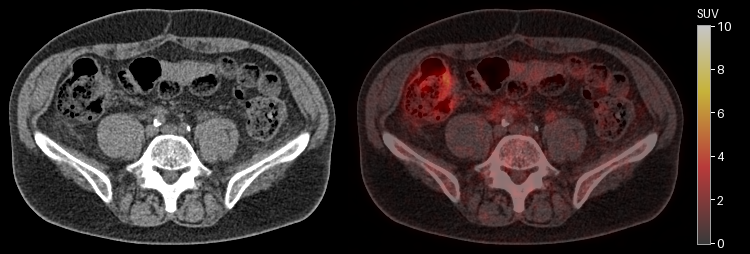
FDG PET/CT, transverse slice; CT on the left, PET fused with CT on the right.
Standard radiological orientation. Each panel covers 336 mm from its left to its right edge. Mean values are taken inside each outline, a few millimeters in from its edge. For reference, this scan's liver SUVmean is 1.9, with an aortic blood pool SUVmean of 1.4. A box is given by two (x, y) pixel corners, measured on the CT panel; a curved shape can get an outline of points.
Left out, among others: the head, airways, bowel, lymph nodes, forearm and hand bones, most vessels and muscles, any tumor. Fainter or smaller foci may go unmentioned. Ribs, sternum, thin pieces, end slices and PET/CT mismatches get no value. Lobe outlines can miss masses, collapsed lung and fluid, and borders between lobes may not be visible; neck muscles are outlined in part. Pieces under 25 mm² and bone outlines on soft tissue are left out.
Level of the iliac crests.
Left common iliac artery at (179, 123)-(191, 131). The right common iliac artery is at (153, 114)-(165, 125). Left common iliac vein: (161, 123)-(183, 135). Right common iliac vein: (146, 125)-(157, 136). The left paraspinal muscles are at (179, 191)-(220, 224), mean SUV 0.6. Right paraspinal muscles (116, 186)-(163, 224): mean SUV 0.6. Left gluteus medius (246, 166)-(288, 195): mean SUV 0.5. Right gluteus medius, (55, 163)-(91, 190), mean SUV 0.4. The left psoas muscle is at (195, 119)-(235, 159), mean SUV 0.8. Left iliopsoas muscle: (236, 162)-(245, 167). The right psoas muscle is at (98, 114)-(143, 156), mean SUV 0.7. Right iliacus muscle: (73, 151)-(102, 167). Left iliac bone, outline (301, 132) (308, 132) (308, 142) (299, 155) (261, 171) (243, 189) (232, 207) (226, 207) (227, 185) (236, 172) (271, 156), mean SUV 1.0. Right iliac bone, outline (35, 131) (45, 134) (76, 159) (103, 172) (111, 183) (111, 201) (104, 201) (77, 168) (47, 155) (36, 142), mean SUV 1.1. The vertebra is at (127, 136)-(209, 212), mean SUV 1.3.